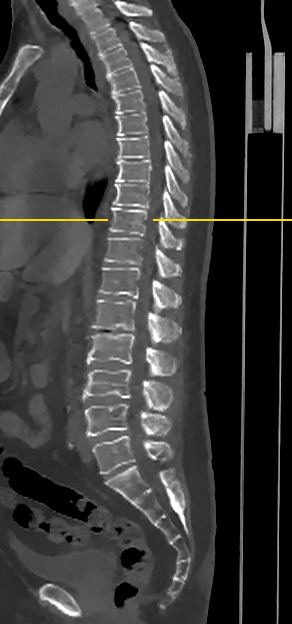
Sagittal CT along the spine; the yellow line, broken over the vertebra, marks the level of the next picture.
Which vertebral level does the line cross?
The line runs through the body of T10.
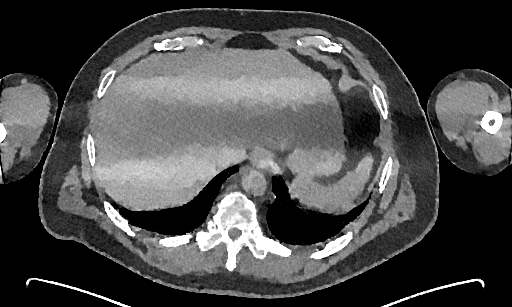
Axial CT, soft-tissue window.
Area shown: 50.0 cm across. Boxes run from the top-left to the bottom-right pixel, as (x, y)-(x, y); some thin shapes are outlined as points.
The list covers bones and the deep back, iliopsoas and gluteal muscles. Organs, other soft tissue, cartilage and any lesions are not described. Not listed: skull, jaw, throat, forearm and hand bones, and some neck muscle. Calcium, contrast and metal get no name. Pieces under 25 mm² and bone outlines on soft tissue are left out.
Part of T9 at (226, 246)-(240, 270). The T10 vertebra is at (199, 192)-(266, 257). Left 7th rib: (374, 86)-(387, 120). Left 8th rib: (380, 158)-(390, 192). Left 9th rib at outline (345, 235) (350, 235) (347, 243) (328, 256) (317, 259) (308, 256). Left 10th rib: outline (257, 228) (264, 236) (291, 250) (293, 254) (286, 256) (269, 251) (255, 234). The right 7th rib is at (97, 72)-(113, 97). Right 8th rib at (87, 135)-(94, 166). The right 9th rib is at outline (104, 200) (126, 221) (136, 237) (127, 234) (111, 219) (104, 207). Right 10th rib: outline (210, 222) (214, 226) (213, 229) (198, 241) (191, 238) (190, 242) (179, 245) (161, 245) (167, 237) (194, 236) (207, 228). Left humerus at (482, 109)-(503, 133). Right humerus at (0, 123)-(5, 142). Left deep back muscles at (237, 252)-(296, 277). The right deep back muscles are at (161, 246)-(225, 269).